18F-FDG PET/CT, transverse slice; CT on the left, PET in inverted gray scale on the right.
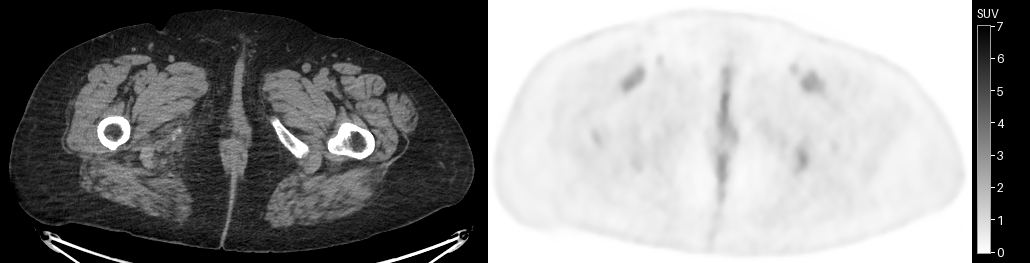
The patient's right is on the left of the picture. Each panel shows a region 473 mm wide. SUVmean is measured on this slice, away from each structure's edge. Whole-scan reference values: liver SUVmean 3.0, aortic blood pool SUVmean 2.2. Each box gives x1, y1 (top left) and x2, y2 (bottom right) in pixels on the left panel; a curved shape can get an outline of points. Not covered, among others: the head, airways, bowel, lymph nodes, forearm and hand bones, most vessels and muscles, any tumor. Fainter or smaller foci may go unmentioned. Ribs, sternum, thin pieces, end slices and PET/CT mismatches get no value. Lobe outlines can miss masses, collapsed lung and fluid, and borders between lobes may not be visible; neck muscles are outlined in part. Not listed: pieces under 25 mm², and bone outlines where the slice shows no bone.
Pelvic level.
[{"structure": "left gluteus maximus", "location": "x1=269 y1=169 x2=377 y2=225", "uptake": "SUVmean 0.7"}, {"structure": "right gluteus maximus", "location": "x1=87 y1=162 x2=187 y2=216", "uptake": "SUVmean 0.6"}, {"structure": "left inferior pubic (ischiopubic) ramus and ischium", "location": "outline 273,116 307,146 305,157 295,156 282,143 271,122", "uptake": "SUVmean 1.0"}, {"structure": "left femur", "location": "x1=328 y1=123 x2=374 y2=158", "uptake": "SUVmean 0.7"}, {"structure": "right femur", "location": "x1=97 y1=116 x2=129 y2=149", "uptake": "SUVmean 0.9"}]